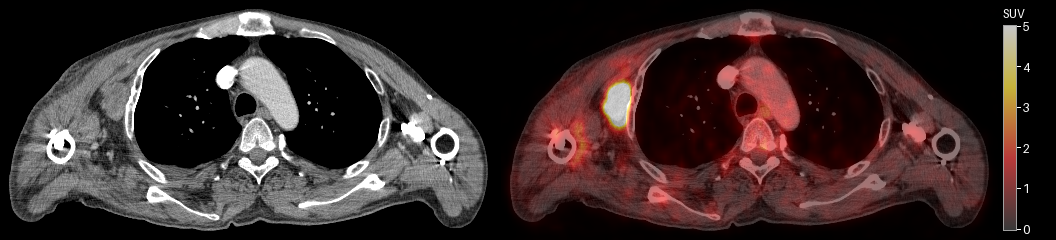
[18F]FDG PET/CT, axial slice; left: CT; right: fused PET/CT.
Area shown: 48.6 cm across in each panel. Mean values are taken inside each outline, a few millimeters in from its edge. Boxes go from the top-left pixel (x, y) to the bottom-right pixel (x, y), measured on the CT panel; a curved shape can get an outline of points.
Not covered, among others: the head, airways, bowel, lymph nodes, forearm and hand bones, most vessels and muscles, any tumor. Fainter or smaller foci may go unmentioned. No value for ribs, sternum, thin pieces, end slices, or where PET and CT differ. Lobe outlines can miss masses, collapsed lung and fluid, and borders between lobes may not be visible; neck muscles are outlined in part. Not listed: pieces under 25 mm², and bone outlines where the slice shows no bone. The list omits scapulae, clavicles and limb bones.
Chest.
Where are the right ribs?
At (199, 33) to (205, 38) and (138, 48) to (160, 75) and (125, 103) to (133, 136) and (139, 161) to (164, 183).
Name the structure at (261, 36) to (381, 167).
Upper lobe of the left lung, mean SUV 0.3.
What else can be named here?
Left paraspinal muscles: (264, 171) to (301, 200); mean SUV 0.6
Upper lobe of the right lung: (134, 36) to (247, 167); mean SUV 0.3
Right paraspinal muscles: (216, 171) to (254, 203); mean SUV 0.5
Left ribs: (311, 31) to (334, 43) and (365, 68) to (383, 93) and (379, 117) to (389, 144) and (279, 136) to (288, 158) and (345, 161) to (367, 176)
Vertebrae (parts of two levels): (239, 117) to (275, 150) and (242, 157) to (249, 161) and (267, 157) to (274, 161) and outline (275, 159) (278, 163) (261, 177) (260, 183) (252, 173) (239, 166) (239, 161) (241, 161) (260, 167); mean SUV 1.7
Aorta: (241, 57) to (298, 130); mean SUV 1.3
Sternum: (236, 13) to (273, 35)
There is a focus of increased uptake in the chest, right of the midline, next to a right rib (peak above the display maximum of SUV 5), at (101, 79) to (130, 129).